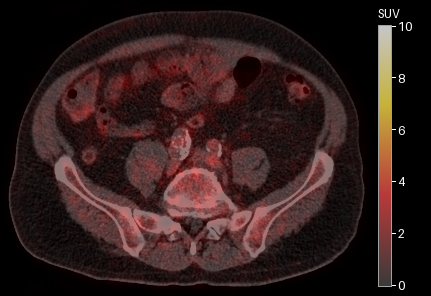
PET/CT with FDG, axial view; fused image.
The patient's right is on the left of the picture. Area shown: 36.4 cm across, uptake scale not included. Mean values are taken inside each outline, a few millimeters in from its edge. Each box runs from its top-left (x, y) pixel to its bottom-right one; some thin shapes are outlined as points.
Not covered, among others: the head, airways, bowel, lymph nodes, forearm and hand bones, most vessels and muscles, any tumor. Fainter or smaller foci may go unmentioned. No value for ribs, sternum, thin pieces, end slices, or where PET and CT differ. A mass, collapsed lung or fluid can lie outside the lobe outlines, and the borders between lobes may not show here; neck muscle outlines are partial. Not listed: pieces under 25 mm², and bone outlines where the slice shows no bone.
Pelvis.
Anatomy and uptake:
- Left iliac artery: (206, 139) to (222, 156)
- Right iliac artery: (170, 128) to (190, 159); SUVmean 1.6
- Left iliac vein: (193, 150) to (224, 172); SUVmean 1.9
- Right iliac vein: (166, 159) to (179, 173)
- Left deep back muscles: (200, 239) to (242, 269); SUVmean 0.7
- Right deep back muscles: (146, 239) to (189, 269); SUVmean 0.9
- Right gluteus maximus: (109, 250) to (121, 255)
- Left gluteus medius: (268, 185) to (326, 242); SUVmean 0.8
- Right gluteus medius: outline (62, 186) (113, 223) (119, 237) (116, 244) (89, 232) (74, 219) (60, 199); SUVmean 1.1
- Left psoas: (231, 148) to (267, 185); SUVmean 0.8
- Left iliacus: outline (310, 159) (306, 179) (293, 192) (269, 204) (260, 204) (259, 200) (263, 196) (292, 179); SUVmean 0.6
- Right psoas: (126, 142) to (165, 189); SUVmean 1.1
- Right iliacus: outline (86, 180) (124, 196) (127, 202) (111, 201) (97, 195) (89, 187)
- Left ilium: outline (316, 150) (324, 151) (332, 159) (332, 172) (326, 181) (272, 220) (265, 233) (264, 249) (251, 256) (243, 246) (243, 236) (257, 208) (292, 196) (307, 179); SUVmean 1.5
- Right ilium: outline (63, 154) (70, 156) (79, 179) (89, 191) (106, 202) (129, 208) (144, 239) (138, 256) (131, 255) (123, 247) (116, 222) (104, 210) (57, 179) (54, 165); SUVmean 1.5
- Sacrum: (133, 208) to (218, 233) and (208, 211) to (250, 230) and (191, 242) to (196, 253); SUVmean 1.6
- Vertebra: (163, 168) to (235, 209) and (208, 231) to (216, 238); SUVmean 2.1